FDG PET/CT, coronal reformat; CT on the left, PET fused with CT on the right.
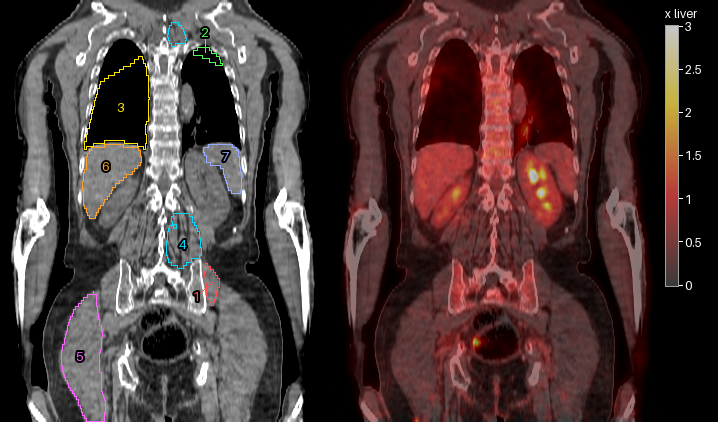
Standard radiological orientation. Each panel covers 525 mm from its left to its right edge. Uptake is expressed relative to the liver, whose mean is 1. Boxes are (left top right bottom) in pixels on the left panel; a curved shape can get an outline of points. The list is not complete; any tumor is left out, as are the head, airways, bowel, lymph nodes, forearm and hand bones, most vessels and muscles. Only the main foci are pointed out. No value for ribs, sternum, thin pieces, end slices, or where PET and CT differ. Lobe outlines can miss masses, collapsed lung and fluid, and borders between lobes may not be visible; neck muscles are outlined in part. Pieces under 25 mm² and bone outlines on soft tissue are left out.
The plane lies in the back part of the trunk.
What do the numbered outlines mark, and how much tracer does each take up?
1: left gluteus medius, mean uptake 0.3 times the liver's
2: left upper lobe
3: right lower lobe, mean uptake 0.3 times the liver's
4: left deep back muscles, mean uptake 0.3 times the liver's
5: right gluteus maximus, mean uptake 0.3 times the liver's
6: liver, mean uptake on this slice 1.0 times the whole liver's mean
7: spleen, mean uptake 0.7 times the liver's
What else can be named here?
Left kidney: (186 153 229 224); mean uptake 1.2 times the liver's
Right kidney: (100 181 136 227); mean uptake 1.2 times the liver's
Left lower lobe: (182 53 239 152); mean uptake 0.4 times the liver's
Right upper lobe: (99 41 141 83); mean uptake 0.4 times the liver's
Aorta: (180 81 194 121)
Right deep back muscles: (120 213 156 271) and (141 19 161 43); mean uptake 0.4 times the liver's
Left gluteus maximus: (217 288 264 421); mean uptake 0.2 times the liver's
Right gluteus medius: (101 266 118 324); mean uptake 0.3 times the liver's
Left ilium: (187 259 205 315); mean uptake 0.8 times the liver's
Left ischium: (196 363 208 387)
Left hip bone: (194 341 200 355)
Right ilium: (116 259 132 315); mean uptake 0.9 times the liver's
Right ischium: (117 344 137 390); mean uptake 0.4 times the liver's
Sacrum: (149 275 189 308) and (131 278 153 308); mean uptake 0.8 times the liver's
Left humerus: (274 188 287 221); mean uptake 0.2 times the liver's
Right humerus: (35 197 49 230); mean uptake 0.2 times the liver's
Left scapula: outline 220,3 230,3 230,5 229,8 224,9 224,12 220,12 219,15 215,15 214,21 217,25 219,25 220,28 230,28 233,34 233,43 238,44 239,47 244,47 244,62 239,62 238,53 233,46 232,38 229,37 229,34 226,33 225,30 217,30 217,28 214,27 213,24 211,24 209,18 196,18 195,13 214,13 215,9 220,5
Right scapula: outline 92,3 100,3 100,5 103,6 104,9 106,9 107,13 125,13 125,18 124,18 123,15 116,15 115,18 113,18 112,21 109,22 109,24 100,24 99,27 94,27 93,30 91,31 91,37 90,38 91,46 90,49 88,50 88,52 86,53 85,62 83,63 83,65 78,65 78,63 76,62 77,56 79,55 79,53 85,53 86,50 88,49 89,46 89,31 92,30 92,25 96,25 97,22 104,22 105,21 105,16 101,15 100,12 96,12 96,9 93,8
Vertebrae (parts of 16 levels): (163 16 165 21) and (163 25 165 33) and (160 38 167 49) and (147 44 184 58) and (152 59 173 80) and (153 81 175 96) and (153 97 175 108) and (152 116 177 127) and (152 128 178 143) and (149 147 178 162) and (150 163 178 180) and (146 184 161 208) and (165 184 179 208) and (146 197 153 208) and (173 200 179 208) and (186 206 192 212) and (158 209 166 224) and (159 228 164 243) and (158 244 162 258) and (144 259 175 277); mean uptake 1.1 times the liver's
Right ribs: (107 28 133 40) and (137 44 146 49) and (97 47 106 58) and (147 59 152 68) and (92 66 98 77) and (150 78 153 83) and (89 84 95 99) and (86 103 91 118) and (81 128 85 143) and (79 156 82 174) and (146 169 148 174) and (78 194 80 202)
Left ribs: (202 34 205 37) and (187 44 198 52) and (212 47 227 58) and (176 59 181 68) and (225 69 234 77) and (172 75 177 87) and (231 84 238 99) and (236 103 241 118) and (240 128 244 143) and (242 156 246 174) and (242 191 245 202)
On PET there is increased uptake at (197 169 205 183), (205 188 213 196) and (208 172 212 177), in or next to the left kidney (brightest of these: peak above 3 times the liver's mean, the top of the scale).
There is also increased uptake at (141 341 146 343) (peak uptake 2.9 times the liver's mean), outside the named organs.